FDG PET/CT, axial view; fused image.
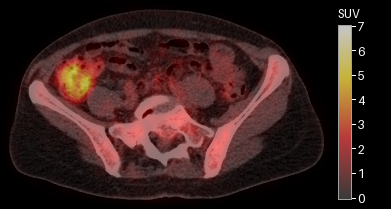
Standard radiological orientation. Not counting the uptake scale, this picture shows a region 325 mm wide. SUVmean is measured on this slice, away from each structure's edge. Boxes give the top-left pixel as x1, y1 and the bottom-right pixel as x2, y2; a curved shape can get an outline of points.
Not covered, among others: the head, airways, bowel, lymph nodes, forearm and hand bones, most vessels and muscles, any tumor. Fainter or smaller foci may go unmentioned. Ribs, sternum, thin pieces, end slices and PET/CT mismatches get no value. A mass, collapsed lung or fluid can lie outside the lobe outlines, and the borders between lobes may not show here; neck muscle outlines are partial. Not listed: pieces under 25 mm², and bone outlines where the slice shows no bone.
The slice passes through the pelvis.
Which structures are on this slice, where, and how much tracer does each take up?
Anatomy and uptake:
- Right iliac artery: x1=123 y1=81 x2=133 y2=95
- Left iliac vein: x1=173 y1=87 x2=193 y2=108
- Right iliac vein: x1=123 y1=96 x2=135 y2=109
- Left deep back muscles: x1=170 y1=158 x2=199 y2=178; SUVmean about 0.7
- Right deep back muscles: x1=123 y1=155 x2=158 y2=178; SUVmean about 0.5
- Left gluteus maximus: x1=226 y1=139 x2=262 y2=168; SUVmean about 0.6
- Right gluteus maximus: x1=79 y1=147 x2=98 y2=163
- Left gluteus medius: outline 285,81 289,91 278,120 250,140 233,146 234,136 243,122; SUVmean about 0.7
- Right gluteus medius: outline 39,105 78,125 92,142 95,152 46,120 37,108; SUVmean about 0.7
- Left psoas: x1=180 y1=76 x2=213 y2=104; SUVmean about 0.8
- Left iliacus: outline 260,79 262,80 258,91 238,114 222,123 217,120 217,116 223,110 249,95; SUVmean about 0.9
- Right psoas: x1=88 y1=87 x2=121 y2=115; SUVmean about 0.8
- Right iliacus: x1=65 y1=102 x2=95 y2=120
- Left ilium: outline 273,53 284,58 289,74 242,119 230,138 218,172 205,177 206,150 217,130 233,121 253,100 265,80 268,59; SUVmean about 1.9
- Right ilium: outline 34,79 39,79 45,89 71,112 101,125 119,158 118,177 106,171 90,136 75,121 31,100 29,85; SUVmean about 1.6
- Sacrum: x1=110 y1=105 x2=213 y2=165; SUVmean about 1.9
- Vertebra: x1=136 y1=96 x2=165 y2=115
Further areas of uptake in the abdomen or pelvis: x1=64 y1=66 x2=77 y2=91 and x1=77 y1=76 x2=90 y2=93; highest among them: peak SUV 5.5 in this picture.